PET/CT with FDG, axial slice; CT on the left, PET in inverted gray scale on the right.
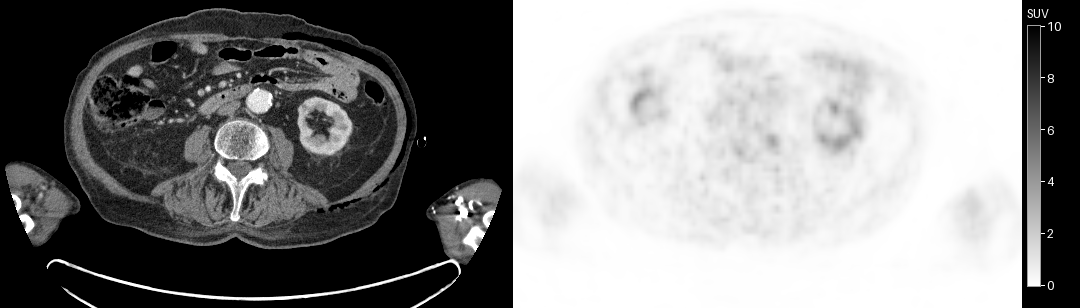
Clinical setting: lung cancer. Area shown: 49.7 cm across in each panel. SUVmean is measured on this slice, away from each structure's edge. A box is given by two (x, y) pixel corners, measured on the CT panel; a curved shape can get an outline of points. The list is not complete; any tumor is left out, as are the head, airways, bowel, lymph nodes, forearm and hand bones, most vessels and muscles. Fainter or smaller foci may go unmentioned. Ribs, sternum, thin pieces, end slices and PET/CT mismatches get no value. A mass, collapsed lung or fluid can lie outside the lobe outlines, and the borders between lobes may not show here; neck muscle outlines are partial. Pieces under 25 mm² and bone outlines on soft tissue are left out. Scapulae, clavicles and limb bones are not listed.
Abdomen.
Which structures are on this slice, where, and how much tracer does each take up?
[{"structure": "left kidney", "location": "(297, 97)-(351, 155)", "uptake": "SUVmean about 2.7"}, {"structure": "aorta", "location": "(246, 88)-(271, 113)", "uptake": "SUVmean about 1.5"}, {"structure": "inferior vena cava", "location": "(218, 102)-(239, 115)"}, {"structure": "left deep back muscles", "location": "(246, 185)-(303, 227)", "uptake": "SUVmean about 0.7"}, {"structure": "right deep back muscles", "location": "(167, 183)-(228, 224)", "uptake": "SUVmean about 0.8"}, {"structure": "left psoas", "location": "(272, 129)-(291, 170)", "uptake": "SUVmean about 1.0"}, {"structure": "right psoas", "location": "(186, 128)-(208, 162)", "uptake": "SUVmean about 1.0"}, {"structure": "vertebrae (parts of two levels)", "location": "(214, 120)-(268, 159) and outline (218, 163) (237, 182) (257, 169) (262, 174) (262, 184) (251, 182) (243, 191) (237, 219) (231, 218) (234, 209) (231, 188) (215, 175) and (263, 174)-(267, 179)", "uptake": "SUVmean about 1.6"}]